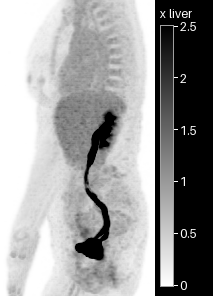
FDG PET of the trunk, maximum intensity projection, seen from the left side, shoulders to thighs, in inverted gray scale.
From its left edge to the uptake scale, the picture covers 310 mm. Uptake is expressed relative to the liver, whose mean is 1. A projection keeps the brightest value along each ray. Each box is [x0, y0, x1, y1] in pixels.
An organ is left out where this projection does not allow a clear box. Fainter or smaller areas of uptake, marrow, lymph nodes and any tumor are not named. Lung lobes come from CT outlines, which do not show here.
The liver is at [51, 87, 126, 172], projected value about 1.1 x the liver's mean. Urinary bladder [73, 228, 109, 261]: peak above 2.5 times the liver's mean, the top of the scale. Kidney region, [89, 102, 122, 155], peak above 2.5 times the liver's mean, the top of the scale.
Further increased uptake at [83, 146, 91, 185] (peak above 2.5 times the liver's mean, the top of the scale) lies outside the named organs, though on this projection it may overlap them. There is also increased uptake at [84, 186, 109, 234] on this projection (peak above 2.5 times the liver's mean, the top of the scale).